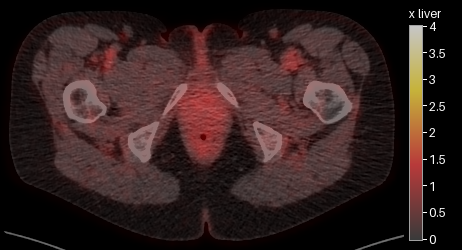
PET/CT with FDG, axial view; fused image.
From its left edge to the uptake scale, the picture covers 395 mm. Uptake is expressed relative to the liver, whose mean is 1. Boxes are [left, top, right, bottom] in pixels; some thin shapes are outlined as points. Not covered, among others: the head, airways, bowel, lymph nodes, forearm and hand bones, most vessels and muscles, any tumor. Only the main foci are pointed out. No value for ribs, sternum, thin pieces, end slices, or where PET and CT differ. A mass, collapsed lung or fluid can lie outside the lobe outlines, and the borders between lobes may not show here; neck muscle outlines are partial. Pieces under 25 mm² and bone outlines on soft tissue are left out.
The slice passes through the pelvis.
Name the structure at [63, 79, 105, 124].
Right femur, mean uptake 0.3 times the liver's.
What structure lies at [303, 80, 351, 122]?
Left femur, mean uptake 0.2 times the liver's.
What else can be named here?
Left pubic bone: [213, 80, 237, 108]
Right gluteus maximus: [55, 129, 177, 202]; mean uptake 0.3 times the liver's
Left ischium: [253, 121, 282, 160]; mean uptake 0.5 times the liver's
Right ischium: [129, 121, 158, 162]; mean uptake 0.3 times the liver's
Left gluteus maximus: [236, 124, 351, 203]; mean uptake 0.3 times the liver's
Left iliopsoas: [296, 69, 314, 86]; mean uptake 0.4 times the liver's
Right inferior pubic (ischiopubic) ramus: [163, 83, 188, 114]